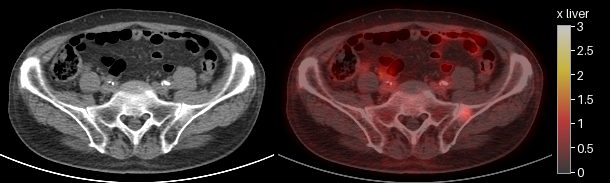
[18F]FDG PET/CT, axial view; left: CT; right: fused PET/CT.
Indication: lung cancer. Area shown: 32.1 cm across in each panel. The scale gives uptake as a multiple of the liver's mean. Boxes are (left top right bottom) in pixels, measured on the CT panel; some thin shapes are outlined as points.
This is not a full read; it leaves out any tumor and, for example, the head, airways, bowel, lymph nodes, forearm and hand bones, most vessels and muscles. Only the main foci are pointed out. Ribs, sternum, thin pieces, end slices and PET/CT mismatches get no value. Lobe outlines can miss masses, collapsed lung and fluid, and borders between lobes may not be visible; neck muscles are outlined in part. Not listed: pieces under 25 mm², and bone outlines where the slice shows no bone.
Pelvic level.
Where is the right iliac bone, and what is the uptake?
Outline 33,57 38,59 40,76 47,90 59,101 84,109 105,135 103,152 90,145 87,133 73,117 22,86 21,67 26,60; about 0.4 x liver.
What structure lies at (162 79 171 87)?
Left iliac artery.
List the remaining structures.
Left iliac bone: outline 235,53 246,57 252,67 253,73 245,89 217,102 193,118 183,128 176,143 164,152 161,135 179,114 182,104 204,104 216,97 229,81; about 0.5 x liver
Right iliopsoas muscle: (52 72 100 106); about 0.3 x liver
Right iliac artery: (104 75 112 83)
Right gluteus medius: outline 25,92 76,123 85,133 85,138 68,135 38,121 24,100; about 0.3 x liver
Right gluteus maximus: (61 139 88 152)
Right paraspinal muscles: (108 133 130 157); about 0.4 x liver
Right iliac vein: (101 83 112 93)
Left iliopsoas muscle: (172 68 227 103); about 0.3 x liver
Left paraspinal muscles: (139 132 158 157); about 0.4 x liver
Left gluteus maximus: (180 136 209 148)
Left gluteus medius: outline 246,90 251,93 249,102 234,120 202,133 185,134 188,127 199,118; about 0.3 x liver
Left iliac vein: (151 82 167 94)
Sacrum: (87 91 180 143); about 0.5 x liver